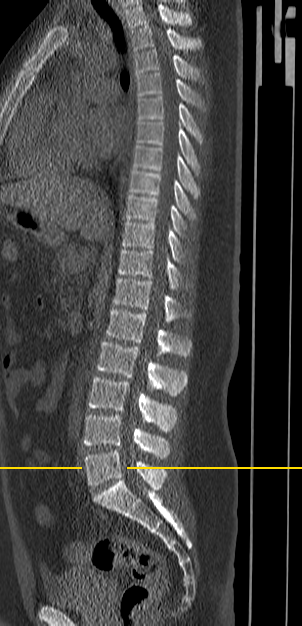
The yellow line on this side view shows where the following axial slice lies.
Level: L5.
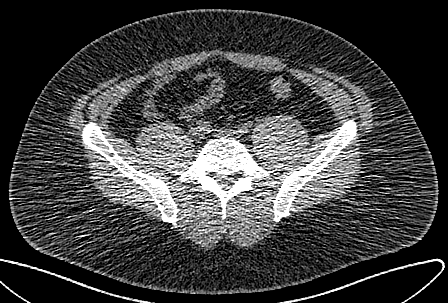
Axial CT, soft-tissue window.
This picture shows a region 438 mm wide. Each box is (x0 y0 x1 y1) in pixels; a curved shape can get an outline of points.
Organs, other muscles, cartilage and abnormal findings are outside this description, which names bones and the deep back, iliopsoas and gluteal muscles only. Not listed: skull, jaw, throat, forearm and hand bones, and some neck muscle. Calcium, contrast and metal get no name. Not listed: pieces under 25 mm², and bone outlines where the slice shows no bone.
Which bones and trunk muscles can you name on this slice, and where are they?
L5 vertebra: outline 212,140 237,141 254,164 267,172 265,176 257,177 243,168 231,173 203,171 203,176 211,178 221,191 230,191 240,180 250,183 248,190 241,190 228,198 223,217 220,198 213,191 203,190 199,179 181,179 181,174 194,165 204,146. The left ilium is at outline 349,118 356,123 356,133 350,142 324,170 297,191 287,216 274,220 274,200 283,184 281,181 324,151 338,128. The right ilium is at outline 89,121 99,126 124,161 165,183 176,205 176,225 163,220 157,203 145,188 84,144 81,134. Left deep back muscles: (231 195 270 244). The right deep back muscles are at (180 194 219 244). Left gluteus medius at (294 145 359 210). Right gluteus medius at (84 152 154 213). Left iliopsoas at (251 115 334 170). The right iliopsoas is at (106 123 191 174).